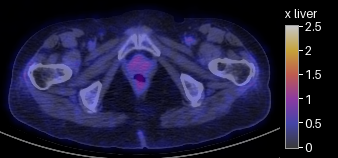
FDG PET/CT, axial view; fused image.
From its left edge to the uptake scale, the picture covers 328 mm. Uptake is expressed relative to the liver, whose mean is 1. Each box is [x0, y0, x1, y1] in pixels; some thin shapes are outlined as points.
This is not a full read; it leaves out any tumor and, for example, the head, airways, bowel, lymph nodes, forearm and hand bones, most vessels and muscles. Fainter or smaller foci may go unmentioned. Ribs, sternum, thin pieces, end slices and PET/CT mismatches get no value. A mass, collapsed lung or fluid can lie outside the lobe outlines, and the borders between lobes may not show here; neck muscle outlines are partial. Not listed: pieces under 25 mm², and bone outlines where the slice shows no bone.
Pelvic level.
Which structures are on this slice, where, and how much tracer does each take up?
Left gluteus maximus [162, 88, 243, 127]: mean uptake 0.3 times the liver's. Right gluteus maximus, [33, 91, 122, 126], mean uptake 0.3 times the liver's. The left iliopsoas is at [200, 42, 218, 57]. The right iliopsoas is at [64, 50, 79, 65]. The left ischium is at [180, 74, 202, 106], mean uptake 0.4 times the liver's. The left pubic bone is at [138, 30, 160, 56]. Right ischium [80, 82, 101, 112]: mean uptake 0.4 times the liver's. Right pubic body: [118, 33, 136, 59]. The left femur is at [208, 58, 254, 85], mean uptake 0.2 times the liver's. Right femur, [28, 63, 72, 89], mean uptake 0.2 times the liver's.